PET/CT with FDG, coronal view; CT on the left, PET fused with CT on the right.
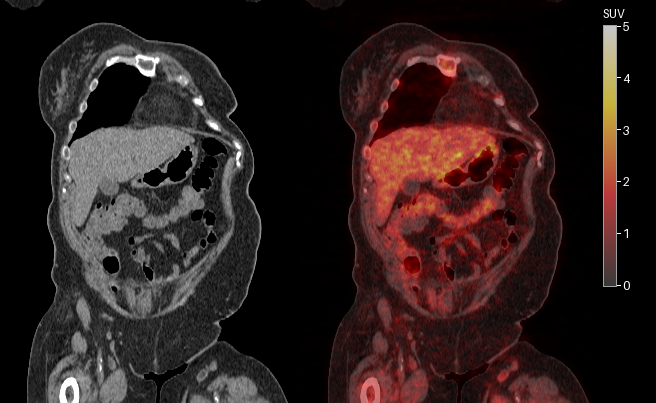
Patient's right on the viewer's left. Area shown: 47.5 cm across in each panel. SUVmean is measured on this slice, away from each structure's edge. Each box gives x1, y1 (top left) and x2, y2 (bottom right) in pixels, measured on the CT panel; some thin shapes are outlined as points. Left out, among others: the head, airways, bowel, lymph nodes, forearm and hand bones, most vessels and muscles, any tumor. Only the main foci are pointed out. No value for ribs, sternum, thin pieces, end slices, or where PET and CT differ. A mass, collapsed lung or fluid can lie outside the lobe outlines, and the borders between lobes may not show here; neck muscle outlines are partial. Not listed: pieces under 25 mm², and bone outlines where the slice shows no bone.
The plane lies in the front part of the trunk.
Gallbladder x1=98 y1=176 x2=118 y2=194: SUVmean 0.7, well below the liver. Liver x1=68 y1=127 x2=193 y2=226: SUVmean 2.0. Right middle lobe, x1=73 y1=88 x2=144 y2=138, SUVmean 0.4, well below the liver. Right upper lobe, x1=90 y1=64 x2=148 y2=95, SUVmean 0.5, well below the liver. Stomach x1=131 y1=144 x2=197 y2=188: SUVmean 1.1, below the liver. Right femur x1=59 y1=377 x2=78 y2=402: SUVmean 1.4. Sternum: x1=134 y1=54 x2=156 y2=76. Right ribs at x1=89 y1=79 x2=97 y2=91 and x1=80 y1=103 x2=85 y2=111 and x1=69 y1=122 x2=74 y2=130 and x1=62 y1=146 x2=69 y2=156.